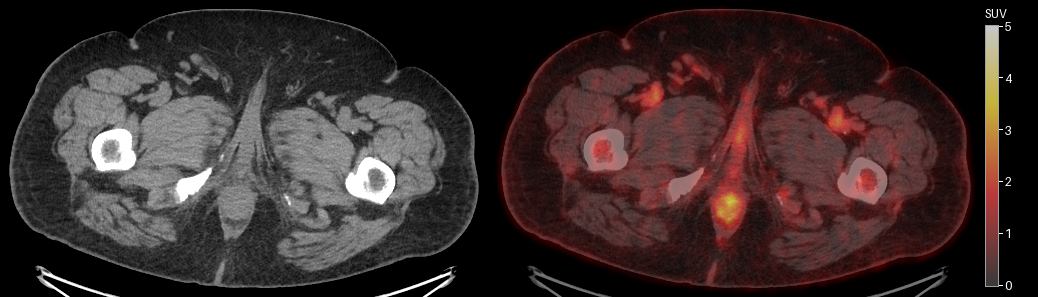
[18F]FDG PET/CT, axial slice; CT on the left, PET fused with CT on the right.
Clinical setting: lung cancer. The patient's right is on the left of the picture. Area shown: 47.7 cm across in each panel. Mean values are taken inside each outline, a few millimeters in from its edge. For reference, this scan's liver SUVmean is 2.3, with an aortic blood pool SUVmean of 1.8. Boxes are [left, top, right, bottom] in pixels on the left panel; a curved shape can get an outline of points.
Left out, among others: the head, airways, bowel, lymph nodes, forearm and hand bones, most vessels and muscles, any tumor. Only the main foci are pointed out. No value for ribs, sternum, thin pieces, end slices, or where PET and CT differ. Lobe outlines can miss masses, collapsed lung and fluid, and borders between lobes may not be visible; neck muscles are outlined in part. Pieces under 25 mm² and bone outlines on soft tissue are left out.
The slice passes through the pelvis.
Outlined structures:
Left gluteus maximus: [283, 216, 395, 267]; SUVmean 0.5
Right gluteus maximus: [76, 186, 171, 244]; SUVmean 0.5
Right inferior pubic (ischiopubic) ramus and ischium: [176, 168, 211, 200]; SUVmean 0.6
Left femur: [345, 157, 394, 203]; SUVmean 1.0
Right femur: [91, 128, 135, 170]; SUVmean 1.0